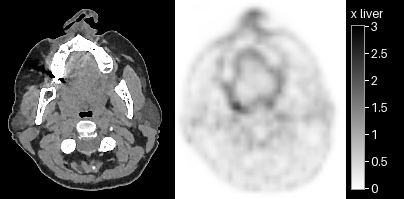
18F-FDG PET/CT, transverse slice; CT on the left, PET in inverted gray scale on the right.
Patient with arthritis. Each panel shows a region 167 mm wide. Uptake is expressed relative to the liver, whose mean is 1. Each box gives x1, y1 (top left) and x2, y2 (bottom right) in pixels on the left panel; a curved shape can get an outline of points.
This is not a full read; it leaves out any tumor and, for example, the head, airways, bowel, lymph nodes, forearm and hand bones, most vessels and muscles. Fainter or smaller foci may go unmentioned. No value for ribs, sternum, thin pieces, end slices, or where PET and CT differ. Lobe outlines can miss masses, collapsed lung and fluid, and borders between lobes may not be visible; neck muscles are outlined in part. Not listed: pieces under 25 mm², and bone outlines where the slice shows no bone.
Level of the upper cervical spine.
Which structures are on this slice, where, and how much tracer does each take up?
Cervical vertebrae (parts of two levels): x1=78 y1=120 x2=95 y2=133 and x1=102 y1=137 x2=113 y2=147 and x1=61 y1=138 x2=75 y2=151 and x1=99 y1=142 x2=112 y2=151 and x1=67 y1=146 x2=73 y2=153.
There is a focus of increased uptake at the level of the upper neck, right of the midline, in front of the spine (peak uptake 2.2 times the liver's mean), at x1=54 y1=90 x2=71 y2=112. Focal uptake at the level of the upper neck, over 4 cm in front of the spine, near the midline, at x1=74 y1=12 x2=82 y2=18: peak uptake 1.6 times the liver's mean. There is a focus of increased uptake at the level of the upper neck, near the midline, in front of the spine (peak uptake 1.6 times the liver's mean), at x1=91 y1=100 x2=97 y2=106.